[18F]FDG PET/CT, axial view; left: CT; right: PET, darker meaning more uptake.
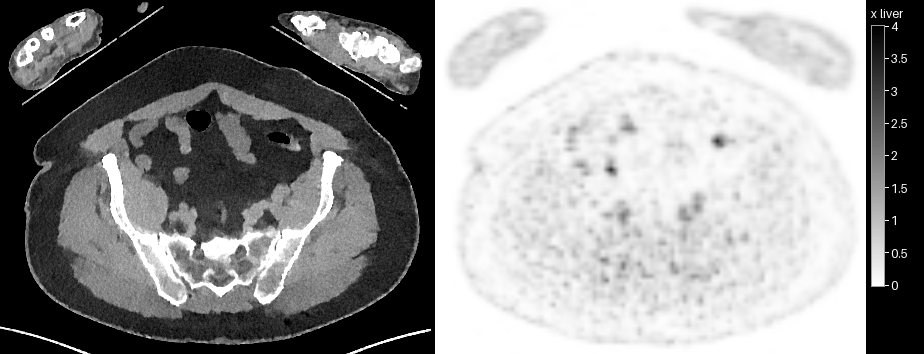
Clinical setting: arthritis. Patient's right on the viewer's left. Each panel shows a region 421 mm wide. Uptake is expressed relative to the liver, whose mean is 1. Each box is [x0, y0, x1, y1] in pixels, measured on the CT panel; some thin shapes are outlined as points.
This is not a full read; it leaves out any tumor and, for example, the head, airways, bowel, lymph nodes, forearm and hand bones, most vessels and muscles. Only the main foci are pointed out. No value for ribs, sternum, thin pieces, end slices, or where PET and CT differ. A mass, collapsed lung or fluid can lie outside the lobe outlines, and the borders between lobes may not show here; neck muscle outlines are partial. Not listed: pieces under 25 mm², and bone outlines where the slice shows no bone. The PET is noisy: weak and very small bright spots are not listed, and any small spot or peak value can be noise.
Pelvic level.
Anatomy and uptake:
- Left iliac artery: [261, 201, 268, 206]
- Right iliac artery: [171, 212, 177, 220]
- Left iliac vein: [249, 202, 265, 217]
- Right iliac vein: [177, 208, 188, 220]
- Left deep back muscles: [226, 287, 251, 309]; mean uptake 0.4 times the liver's
- Right deep back muscles: [189, 287, 216, 311]; mean uptake 0.4 times the liver's
- Left gluteus maximus: [278, 261, 362, 309]; mean uptake 0.3 times the liver's
- Right gluteus maximus: outline 74,259 83,259 127,284 153,293 165,305 165,312 146,314 98,294 72,271 70,264; mean uptake 0.3 times the liver's
- Left gluteus medius: [291, 172, 373, 277]; mean uptake 0.4 times the liver's
- Right gluteus medius: [60, 175, 148, 281]; mean uptake 0.4 times the liver's
- Left gluteus minimus: [324, 176, 342, 223]
- Right gluteus minimus: outline 94,170 100,170 105,176 109,212 125,238 110,231 101,221 92,180; mean uptake 0.5 times the liver's
- Left iliopsoas: [269, 156, 325, 227]; mean uptake 0.3 times the liver's
- Right iliopsoas: [121, 165, 166, 231]; mean uptake 0.4 times the liver's
- Left ilium: outline 325,151 333,151 341,157 330,181 332,205 304,238 280,292 270,302 259,302 255,297 256,286 268,261 275,256 282,230 300,227 318,208; mean uptake 0.6 times the liver's
- Right ilium: outline 110,152 114,154 120,175 126,213 144,232 157,235 158,246 166,255 172,274 186,296 178,305 159,294 135,244 110,211 112,187 103,166 103,157; mean uptake 0.6 times the liver's
- Sacrum: [159, 232, 278, 297]; mean uptake 0.7 times the liver's
There is also increased uptake at [172, 167, 179, 172] (peak uptake 3.2 times the liver's mean), outside the named organs.